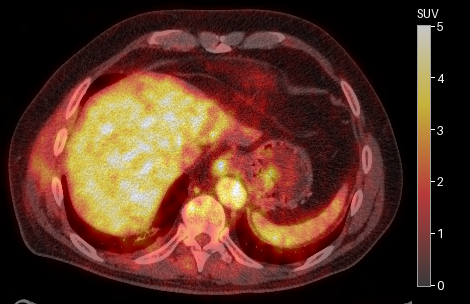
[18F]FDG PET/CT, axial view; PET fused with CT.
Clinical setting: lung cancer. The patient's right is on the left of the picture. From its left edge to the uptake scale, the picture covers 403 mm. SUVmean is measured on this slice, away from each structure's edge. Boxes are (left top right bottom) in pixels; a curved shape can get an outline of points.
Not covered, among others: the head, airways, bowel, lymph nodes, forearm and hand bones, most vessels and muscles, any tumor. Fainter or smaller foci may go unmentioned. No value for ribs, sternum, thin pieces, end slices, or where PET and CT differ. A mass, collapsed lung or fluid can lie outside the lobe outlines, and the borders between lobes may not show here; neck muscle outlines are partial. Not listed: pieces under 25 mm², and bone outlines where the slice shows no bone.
Lower chest and upper abdomen.
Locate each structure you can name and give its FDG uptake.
Liver (65 72 261 236): mean SUV 3.8. The lower lobe of the left lung is at outline 242,215 257,240 279,249 307,246 327,237 342,223 342,228 332,242 312,256 295,262 269,263 249,256 240,245 236,229, mean SUV 1.2. Lower lobe of the right lung, outline 182,175 188,180 187,194 179,204 172,225 159,239 144,248 128,253 106,251 83,239 69,223 63,178 68,203 82,223 109,237 128,238 138,237 153,226 166,193, mean SUV 1.4. Middle lobe of the right lung: (88 75 119 94). Spleen, outline 343,184 347,184 344,205 336,219 318,236 295,245 276,245 257,231 254,212 277,226 305,223 318,217 330,205, mean SUV 2.8. The stomach with its contents is at (240 140 312 206), mean SUV 1.7. Aorta, (216 178 245 208), mean SUV 3.9. The IVC is at (169 144 198 171), mean SUV 2.6. Left paraspinal muscles, (205 257 259 282), mean SUV 1.2. Right paraspinal muscles (151 254 195 276): mean SUV 1.5. The sternum is at (211 40 230 52). The vertebrae (parts of two levels) are at (183 197 232 262) and (194 252 207 271), mean SUV 3.1. Right ribs at outline 88,78 90,78 90,83 84,94 76,104 75,109 66,117 69,101 80,84 84,83 and (54 129 65 154) and (52 177 62 203) and outline 181,225 185,230 184,237 162,259 147,263 137,263 134,260 152,254 167,244 and (69 233 102 260). The left ribs are at (340 81 359 114) and (363 146 370 172) and (351 190 361 214) and outline 226,229 234,245 248,258 261,264 261,268 245,265 236,259 220,239 221,233 and (296 246 332 269).